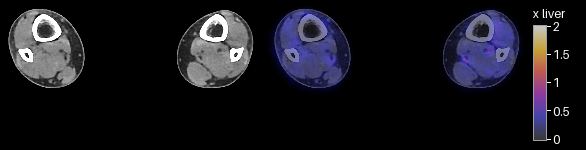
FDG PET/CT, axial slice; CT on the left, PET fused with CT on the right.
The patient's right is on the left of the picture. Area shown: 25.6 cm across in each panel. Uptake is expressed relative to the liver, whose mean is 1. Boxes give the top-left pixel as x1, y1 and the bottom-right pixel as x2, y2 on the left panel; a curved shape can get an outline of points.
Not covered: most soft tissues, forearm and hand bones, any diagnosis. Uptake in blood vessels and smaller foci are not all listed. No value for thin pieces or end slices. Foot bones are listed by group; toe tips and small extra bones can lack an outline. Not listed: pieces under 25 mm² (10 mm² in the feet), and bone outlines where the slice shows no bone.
Lower legs.
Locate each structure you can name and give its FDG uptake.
On this slice:
Left fibula: x1=230 y1=46 x2=243 y2=61
Right fibula: x1=18 y1=48 x2=32 y2=61
Left tibia: x1=201 y1=13 x2=229 y2=41; about 0.1 x liver
Right tibia: x1=32 y1=13 x2=60 y2=41; about 0.1 x liver